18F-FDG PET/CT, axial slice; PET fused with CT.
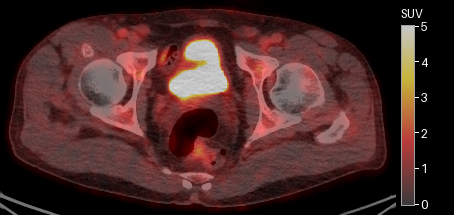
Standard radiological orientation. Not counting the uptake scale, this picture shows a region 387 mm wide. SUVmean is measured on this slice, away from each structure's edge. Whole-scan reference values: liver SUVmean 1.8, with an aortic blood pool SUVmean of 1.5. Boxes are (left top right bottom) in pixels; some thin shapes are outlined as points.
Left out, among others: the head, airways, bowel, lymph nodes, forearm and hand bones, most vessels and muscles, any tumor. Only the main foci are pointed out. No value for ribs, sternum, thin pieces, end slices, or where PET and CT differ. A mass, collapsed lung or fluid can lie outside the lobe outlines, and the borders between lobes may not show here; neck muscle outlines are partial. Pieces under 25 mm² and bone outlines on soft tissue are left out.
Pelvis.
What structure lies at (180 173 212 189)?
Sacrum.
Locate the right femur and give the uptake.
At (78 58 126 106); mean SUV 0.3.
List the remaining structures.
Right external iliac or femoral vein: (127 33 138 44)
Right gluteus maximus: (27 131 172 190); mean SUV 0.5
Right pelvic bone around the acetabulum: (92 50 156 135); mean SUV 1.2
Right gluteus minimus: outline 58,89 73,107 88,117 88,122 76,120 56,107 53,99
Left femoral artery: (270 33 282 43)
Left iliopsoas muscle: (280 36 318 60); mean SUV 0.6
Right external iliac or femoral artery: (118 28 126 36)
Left gluteus maximus: (216 136 371 195); mean SUV 0.5
Left femur: (270 62 325 115) and (317 111 348 143); mean SUV 0.5
Right iliopsoas muscle: (65 25 122 52); mean SUV 0.6
Right acetabulum: (84 47 91 54)
Bladder: (170 35 230 92); peak above the display maximum of SUV 5
Left femoral vein: (258 36 270 47)
Right gluteus medius: (24 81 67 134); mean SUV 0.7
Left pelvic bone around the acetabulum: outline 236,46 277,61 277,67 262,82 262,94 269,104 299,118 297,123 272,131 248,145 246,143 258,122 259,103 251,75 237,63; mean SUV 1.4